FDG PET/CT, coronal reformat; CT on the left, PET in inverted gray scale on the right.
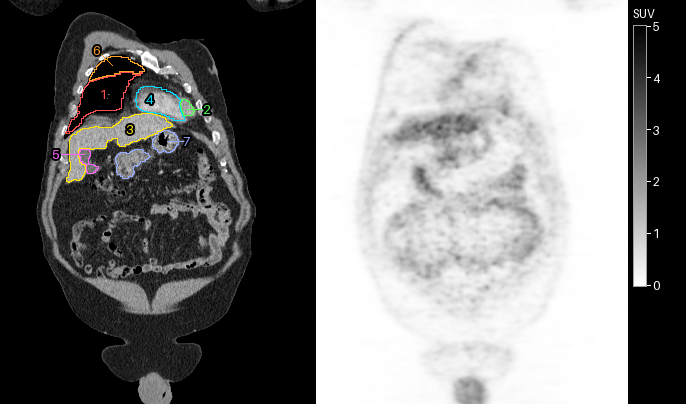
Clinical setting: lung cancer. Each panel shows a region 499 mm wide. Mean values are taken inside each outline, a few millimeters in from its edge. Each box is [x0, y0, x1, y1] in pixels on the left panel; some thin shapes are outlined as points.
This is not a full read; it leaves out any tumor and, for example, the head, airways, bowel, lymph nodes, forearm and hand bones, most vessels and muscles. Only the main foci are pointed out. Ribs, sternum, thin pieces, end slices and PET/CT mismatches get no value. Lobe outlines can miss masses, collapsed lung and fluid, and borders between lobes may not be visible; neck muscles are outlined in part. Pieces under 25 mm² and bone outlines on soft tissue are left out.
The plane lies in the front part of the trunk.
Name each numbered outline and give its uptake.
1: right middle lobe, SUVmean 0.4
2: myocardium
3: liver, SUVmean 2.0
4: right ventricle, SUVmean 1.0
5: gallbladder, SUVmean 0.6
6: right upper lobe, SUVmean 0.4
7: stomach, SUVmean 1.3
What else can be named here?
Sternum: [141, 51, 158, 71]
Right ribs: [99, 54, 109, 60] and [85, 68, 92, 75] and [77, 87, 81, 92] and [72, 104, 76, 113] and [62, 125, 67, 133]
Left rib: [196, 100, 201, 109]